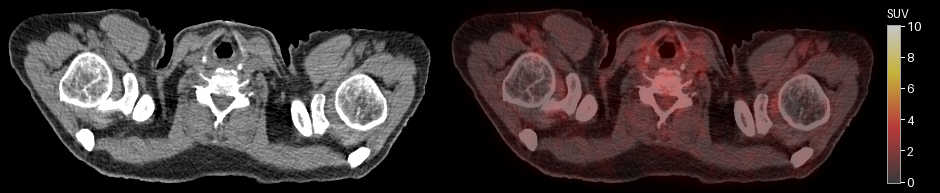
[18F]FDG PET/CT, transverse slice; CT on the left, PET fused with CT on the right.
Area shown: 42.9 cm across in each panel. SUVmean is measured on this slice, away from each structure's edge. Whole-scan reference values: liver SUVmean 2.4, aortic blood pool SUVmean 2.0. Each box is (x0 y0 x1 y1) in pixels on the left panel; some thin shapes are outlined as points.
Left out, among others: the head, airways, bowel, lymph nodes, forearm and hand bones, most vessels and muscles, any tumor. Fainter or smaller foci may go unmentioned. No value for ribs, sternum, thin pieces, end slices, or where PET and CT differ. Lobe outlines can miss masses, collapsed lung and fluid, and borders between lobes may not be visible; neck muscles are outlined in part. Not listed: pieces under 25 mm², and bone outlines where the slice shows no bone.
Middle of the neck.
The left deep back muscles (part) are at (225 113 249 141), SUVmean about 1.1. Right deep back muscles (part) (184 108 209 136): SUVmean about 1.1. Left clavicle, (292 99 314 136), SUVmean about 1.0. Right clavicle, (130 94 153 120), SUVmean about 1.2. Left humerus (335 74 386 130): SUVmean about 0.6. Right humerus, (59 53 112 108), SUVmean about 0.7. Left scapula (311 95 344 135) and (349 147 369 166): SUVmean about 1.0. Right scapula, (94 74 137 116) and (76 129 93 150), SUVmean about 1.0. Cervical vertebrae (parts of two levels) (216 68 229 72) and outline 227,73 238,83 247,80 246,84 238,86 237,92 252,95 247,97 246,105 228,110 215,127 218,117 206,102 199,101 195,86 204,89 210,84 201,74 210,79: SUVmean about 2.2.